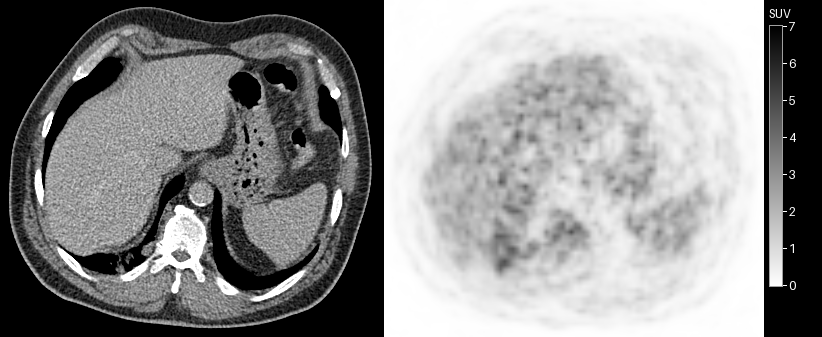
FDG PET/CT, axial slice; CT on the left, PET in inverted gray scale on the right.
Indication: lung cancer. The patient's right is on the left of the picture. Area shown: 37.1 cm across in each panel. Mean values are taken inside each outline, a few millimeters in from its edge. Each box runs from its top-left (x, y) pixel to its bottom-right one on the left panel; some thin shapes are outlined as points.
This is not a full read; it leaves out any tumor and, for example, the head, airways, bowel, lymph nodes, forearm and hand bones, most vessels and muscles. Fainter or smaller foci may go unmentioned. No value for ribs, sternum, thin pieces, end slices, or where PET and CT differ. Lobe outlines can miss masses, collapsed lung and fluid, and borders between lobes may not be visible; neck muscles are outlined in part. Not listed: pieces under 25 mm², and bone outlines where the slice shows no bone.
Level of the lung bases and upper abdomen.
On this slice:
Liver: (45, 54) to (244, 254); SUVmean 2.2 away from the focus
Left lower lobe: outline (216, 192) (219, 194) (225, 250) (240, 268) (264, 277) (292, 268) (316, 248) (312, 258) (268, 287) (242, 288) (232, 284) (219, 270) (214, 258) (212, 215) and (334, 125) to (341, 137); SUVmean 0.6, well below the liver
Right lower lobe: outline (59, 118) (65, 118) (65, 121) (51, 143) (43, 177) (46, 137) (52, 120) and outline (179, 175) (184, 178) (181, 188) (168, 198) (159, 214) (163, 191) and (74, 255) to (90, 268)
Right middle lobe: outline (106, 58) (116, 58) (121, 65) (113, 81) (86, 97) (67, 117) (54, 119) (66, 92); SUVmean 0.4, well below the liver
Left upper lobe: (319, 88) to (339, 127)
Spleen: (242, 183) to (325, 264); SUVmean 2.1, similar to the liver
Stomach: (214, 71) to (282, 208); SUVmean 1.9, similar to the liver
Aorta: (189, 182) to (213, 205); SUVmean 1.2, below the liver
Inferior vena cava: (154, 148) to (181, 173); SUVmean 2.0, similar to the liver
Left deep back muscles: (181, 273) to (235, 313); SUVmean 0.7
Right deep back muscles: (109, 270) to (171, 302); SUVmean 1.0
Vertebrae (parts of two levels): (151, 206) to (205, 281) and (172, 272) to (179, 291); SUVmean 2.7
Right ribs: (72, 68) to (87, 79) and (42, 112) to (51, 137) and (35, 171) to (42, 204) and (155, 245) to (159, 255) and (59, 249) to (94, 279) and (122, 262) to (147, 279)
Left ribs: (342, 129) to (347, 157) and (331, 191) to (341, 224) and outline (302, 271) (301, 276) (284, 290) (272, 294) (268, 298) (252, 301) (251, 299) (254, 297) (267, 294) (293, 275) and (217, 278) to (236, 293)
Focal uptake in the lower chest or upper abdomen, right of the midline, at (115, 259) to (124, 269): peak SUV 4.8 in this picture. Focal uptake in the liver, at (112, 235) to (121, 238): peak SUV 4.4 in this picture. There is a focus of increased uptake in the lower chest or upper abdomen, right of the midline (peak SUV 4.4 in this picture), at (124, 247) to (130, 253).